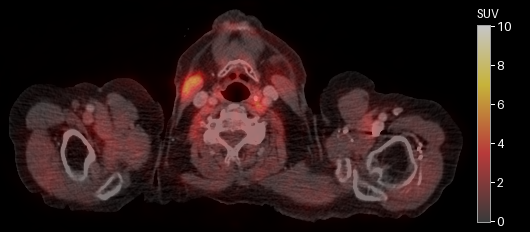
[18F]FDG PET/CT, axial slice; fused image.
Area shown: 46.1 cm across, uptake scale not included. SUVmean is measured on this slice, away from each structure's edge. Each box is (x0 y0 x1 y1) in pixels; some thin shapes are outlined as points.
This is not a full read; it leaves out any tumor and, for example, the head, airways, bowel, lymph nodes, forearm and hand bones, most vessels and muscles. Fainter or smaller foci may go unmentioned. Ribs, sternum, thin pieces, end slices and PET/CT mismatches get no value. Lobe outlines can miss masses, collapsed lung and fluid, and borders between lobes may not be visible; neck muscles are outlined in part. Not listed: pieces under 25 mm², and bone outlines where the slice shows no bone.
The slice passes through the middle of the neck.
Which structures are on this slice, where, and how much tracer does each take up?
Anatomy and uptake:
- Left clavicle: (335 159 352 182); SUVmean 0.8
- Left humerus: (365 136 417 190); SUVmean 0.4
- Right humerus: (61 130 95 182); SUVmean 0.5
- Left scapula: (352 169 386 201); SUVmean 0.3
- Right scapula: (95 175 123 200); SUVmean 0.3
- Cervical vertebra: (200 109 264 163); SUVmean 1.5
Focal uptake in the middle of the neck, far right of the midline, at (180 71 205 99): peak SUV 5.4 in this picture. There is a focus of increased uptake in the middle of the neck, left of the midline, in front of the spine (peak SUV 4.6 in this picture), at (248 89 266 113). There is a focus of increased uptake in the middle of the neck, right of the midline, beside the spine (peak SUV 3.3 in this picture), at (193 101 212 137). There is a focus of increased uptake in the middle of the neck, right of the midline, in front of the spine (peak SUV 3.0 in this picture), at (215 89 222 98).